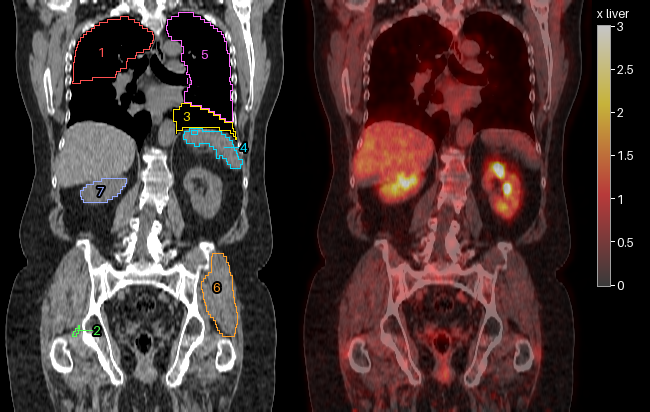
PET/CT with FDG, coronal reformat; left: CT; right: fused PET/CT.
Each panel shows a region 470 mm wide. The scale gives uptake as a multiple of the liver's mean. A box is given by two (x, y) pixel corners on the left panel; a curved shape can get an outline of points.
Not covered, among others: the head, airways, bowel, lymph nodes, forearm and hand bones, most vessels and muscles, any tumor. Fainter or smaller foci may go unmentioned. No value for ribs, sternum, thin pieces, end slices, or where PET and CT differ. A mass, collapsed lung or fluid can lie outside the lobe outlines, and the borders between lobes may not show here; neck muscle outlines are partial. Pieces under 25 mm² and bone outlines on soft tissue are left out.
The plane lies in the back part of the trunk.
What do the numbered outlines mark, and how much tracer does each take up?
1: right upper lobe, mean uptake 0.3 times the liver's
2: right gluteus minimus
3: left lower lobe, mean uptake 0.3 times the liver's
4: spleen, mean uptake 0.5 times the liver's
5: left upper lobe, mean uptake 0.2 times the liver's
6: left gluteus medius, mean uptake 0.3 times the liver's
7: right kidney, mean uptake 1.8 times the liver's
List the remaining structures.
Left kidney: (184, 169)-(222, 217); mean uptake 1.5 times the liver's
Liver: (57, 122)-(135, 186); mean uptake on this slice 1.1 times the whole liver's mean
Right lower lobe: (68, 94)-(150, 149); mean uptake 0.4 times the liver's
Right middle lobe: (70, 78)-(115, 105); mean uptake 0.2 times the liver's
Left atrium: (147, 87)-(167, 111)
Aorta: (157, 119)-(175, 146) and (164, 41)-(182, 55); mean uptake 0.7 times the liver's
Pulmonary artery: (169, 62)-(184, 74) and (121, 75)-(131, 83); mean uptake 0.7 times the liver's
Right gluteus maximus: (43, 309)-(48, 324)
Right gluteus medius: (47, 247)-(85, 339); mean uptake 0.4 times the liver's
Left gluteus minimus: (203, 312)-(213, 330)
Left psoas: (167, 197)-(182, 236); mean uptake 0.3 times the liver's
Left iliopsoas: (186, 256)-(195, 267)
Right psoas: (114, 184)-(138, 233); mean uptake 0.4 times the liver's
Right iliacus: (94, 253)-(98, 258)
Left ilium, acetabulum and ischium: outline (200, 243) (213, 243) (207, 271) (201, 271) (196, 281) (196, 308) (204, 325) (202, 342) (199, 342) (195, 349) (192, 350) (185, 374) (180, 383) (177, 386) (167, 386) (165, 380) (167, 371) (176, 361) (178, 343) (180, 342) (188, 314) (186, 303) (179, 299) (182, 280) (181, 265) (183, 265) (186, 272) (190, 272) (191, 275) (196, 274) (198, 265) (202, 265) (205, 261) (200, 249); mean uptake 0.4 times the liver's
Right ilium, acetabulum and ischium: outline (77, 240) (88, 240) (90, 261) (94, 268) (98, 268) (99, 265) (106, 265) (104, 268) (106, 299) (102, 300) (98, 311) (109, 340) (113, 361) (121, 371) (123, 383) (112, 383) (110, 375) (102, 367) (97, 353) (94, 349) (91, 349) (90, 345) (86, 345) (83, 339) (83, 321) (88, 314) (91, 299) (91, 278) (87, 262) (83, 258) (83, 250) (76, 246); mean uptake 0.5 times the liver's
Sacrum: (105, 265)-(181, 296); mean uptake 0.6 times the liver's
Left femur: (216, 340)-(234, 370); mean uptake 0.1 times the liver's
Right femur: (50, 337)-(72, 374); mean uptake 0.2 times the liver's
Left humerus: (235, 0)-(251, 5)
Right humerus: (46, 0)-(71, 8); mean uptake 0.4 times the liver's
Left scapula: outline (232, 0) (235, 3) (240, 3) (241, 6) (244, 3) (250, 3) (248, 30) (254, 53) (251, 108) (246, 108) (250, 93) (250, 72) (244, 28) (236, 15); mean uptake 0.4 times the liver's
Right scapula: (44, 69)-(52, 111) and (80, 0)-(85, 2)
Vertebrae (parts of 10 levels): (135, 0)-(141, 2) and (122, 0)-(177, 21) and (146, 19)-(161, 33) and (153, 150)-(158, 152) and (143, 156)-(169, 177) and (142, 178)-(170, 199) and (140, 197)-(145, 208) and (154, 200)-(165, 211) and (130, 218)-(138, 227) and (152, 222)-(161, 233) and (123, 231)-(136, 246) and (148, 231)-(163, 249) and (116, 247)-(132, 261) and (149, 247)-(175, 261) and (135, 262)-(138, 264); mean uptake 0.8 times the liver's
Right ribs: (110, 3)-(128, 15) and (83, 25)-(93, 30) and (69, 41)-(74, 49) and (66, 53)-(70, 61) and (65, 66)-(70, 71) and (65, 78)-(70, 83) and (66, 91)-(70, 99) and (65, 112)-(69, 121) and (59, 140)-(63, 149) and (52, 178)-(55, 186)
Left ribs: (206, 16)-(215, 24) and (225, 31)-(230, 40) and (230, 47)-(234, 55) and (231, 59)-(235, 68) and (232, 75)-(236, 83) and (232, 91)-(236, 102) and (233, 112)-(235, 124) and (238, 144)-(242, 152) and (244, 178)-(247, 186)
On PET there is increased uptake at (193, 162)-(205, 177) and (205, 184)-(213, 196), in or next to the left kidney (brightest of these: peak above 3 times the liver's mean, the top of the scale). On PET there is increased uptake at (93, 175)-(117, 193), in or next to the right kidney (peak above 3 times the liver's mean, the top of the scale).